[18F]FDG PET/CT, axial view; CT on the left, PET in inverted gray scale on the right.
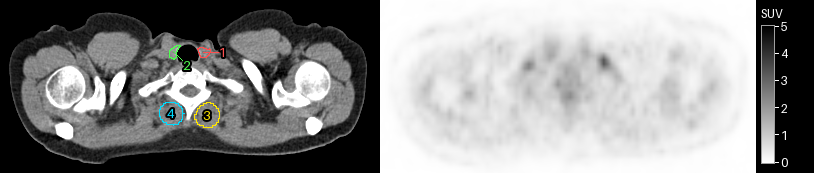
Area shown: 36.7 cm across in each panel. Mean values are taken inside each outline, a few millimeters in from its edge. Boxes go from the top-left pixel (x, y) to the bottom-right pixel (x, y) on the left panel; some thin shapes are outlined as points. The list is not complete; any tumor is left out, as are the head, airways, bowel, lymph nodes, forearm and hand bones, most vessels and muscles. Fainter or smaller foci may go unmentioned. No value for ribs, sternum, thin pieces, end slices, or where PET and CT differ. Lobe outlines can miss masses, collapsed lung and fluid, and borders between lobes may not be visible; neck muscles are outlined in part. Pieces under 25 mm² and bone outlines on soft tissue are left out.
Lower neck and top of the chest.
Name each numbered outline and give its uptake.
1: left thyroid lobe
2: right thyroid lobe
3: left deep back muscles, SUVmean 0.7
4: right deep back muscles, SUVmean 0.7
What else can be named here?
Left clavicle: (243, 60) to (261, 91)
Right clavicle: (110, 72) to (124, 102)
Left humerus: (295, 62) to (330, 101); SUVmean 0.5
Right humerus: (45, 66) to (84, 109); SUVmean 0.5
Left scapula: (272, 82) to (311, 107) and (305, 117) to (321, 134); SUVmean 1.0
Right scapula: (71, 80) to (105, 112) and (55, 122) to (72, 138); SUVmean 0.7
Vertebra: outline (185, 68) (196, 69) (204, 80) (205, 90) (210, 91) (209, 96) (192, 109) (189, 118) (181, 102) (167, 93) (159, 95) (160, 91) (173, 85) (176, 74); SUVmean 1.6
Right rib: (140, 74) to (172, 95)
Left rib: (206, 73) to (241, 92)